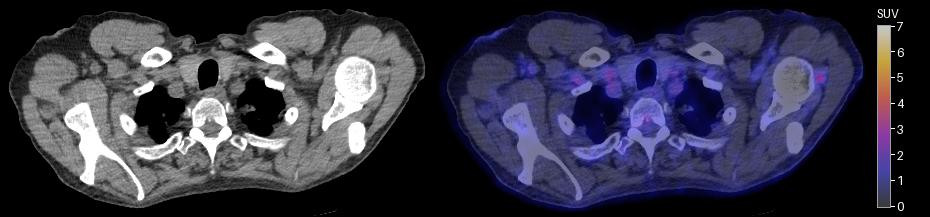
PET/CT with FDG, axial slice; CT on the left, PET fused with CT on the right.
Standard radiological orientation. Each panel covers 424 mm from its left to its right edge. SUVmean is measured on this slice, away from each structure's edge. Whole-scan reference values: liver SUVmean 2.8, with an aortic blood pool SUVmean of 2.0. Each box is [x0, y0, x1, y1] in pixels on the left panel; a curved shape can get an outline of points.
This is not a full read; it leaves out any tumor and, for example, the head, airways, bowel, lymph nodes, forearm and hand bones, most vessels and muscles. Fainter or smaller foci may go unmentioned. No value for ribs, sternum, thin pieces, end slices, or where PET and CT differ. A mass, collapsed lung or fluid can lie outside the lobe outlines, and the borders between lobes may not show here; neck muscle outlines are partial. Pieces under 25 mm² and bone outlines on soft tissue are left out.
Lower neck and top of the chest.
Outlined structures:
- Left upper lobe: [239, 81, 282, 134]; SUVmean 0.7, well below the liver
- Right upper lobe: [137, 87, 182, 142]; SUVmean 0.5, well below the liver
- Left thyroid lobe: [212, 54, 232, 80]; SUVmean 1.3, below the liver
- Right thyroid lobe: [180, 56, 203, 85]; SUVmean 1.2, below the liver
- Left deep back muscles: [217, 144, 250, 169]; SUVmean 0.7
- Right deep back muscles: [176, 145, 206, 173]; SUVmean 0.8
- Left clavicle: [252, 43, 285, 65]; SUVmean 0.5
- Right clavicle: [141, 48, 169, 67]; SUVmean 0.4
- Left humerus: [334, 56, 378, 103]; SUVmean 0.3
- Left scapula: [322, 92, 362, 129] and [348, 122, 366, 152]; SUVmean 0.7
- Right scapula: outline 79,103 89,106 102,141 138,181 141,198 128,171 107,156 97,159 92,183 81,179 85,167 79,150 81,137 65,121 67,110; SUVmean 0.9
- Vertebrae (parts of two levels): [189, 100, 231, 162] and [194, 129, 201, 133] and [231, 136, 245, 148] and [178, 138, 193, 152]; SUVmean 1.4
- Right ribs: [134, 82, 152, 96] and [121, 117, 136, 134] and [137, 133, 181, 158]
- Left ribs: [266, 81, 282, 90] and [284, 109, 297, 124] and [246, 136, 282, 147]